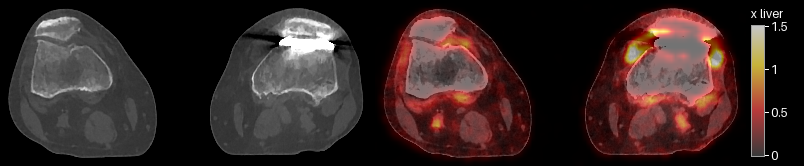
FDG PET/CT, axial view (bone window); CT on the left, PET fused with CT on the right.
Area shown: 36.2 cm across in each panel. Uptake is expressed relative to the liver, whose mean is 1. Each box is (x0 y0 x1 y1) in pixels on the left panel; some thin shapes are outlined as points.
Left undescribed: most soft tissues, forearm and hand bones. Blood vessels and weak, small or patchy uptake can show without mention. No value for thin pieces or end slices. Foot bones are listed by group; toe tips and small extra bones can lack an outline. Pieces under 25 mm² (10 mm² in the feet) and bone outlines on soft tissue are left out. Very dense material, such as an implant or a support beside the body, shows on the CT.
Thighs.
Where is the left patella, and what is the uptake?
At (278 16 336 35); mean uptake 0.3 times the liver's.
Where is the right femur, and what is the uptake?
At (29 39 113 98); mean uptake 0.1 times the liver's.
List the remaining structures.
Right patella: (34 15 79 40); mean uptake 0.1 times the liver's
Left femur: (252 30 339 100); mean uptake 0.1 times the liver's away from the focus
Focal uptake in the left thigh, next to the left femur, at (333 46 348 68): peak above 1.5 times the liver's mean, the top of the scale. A focus of increased uptake lies in the left thigh, next to the left femur, at (250 38 274 63); peak above 1.5 times the liver's mean, the top of the scale. A focus of increased uptake lies in the left thigh, next to the left patella, at (270 29 293 37); peak uptake 1.3 times the liver's mean. There is a focus of increased uptake at the edge of the left femur (peak uptake 1.0 times the liver's mean), at (328 37 335 41). Focal uptake in the right thigh, next to the right femur, at (86 42 92 47): peak uptake 0.9 times the liver's mean. There is a focus of increased uptake in the left thigh, next to the left femur (peak uptake 0.9 times the liver's mean), at (323 96 337 105). Blood vessels and other physiologic uptake can look like this, as can disease.